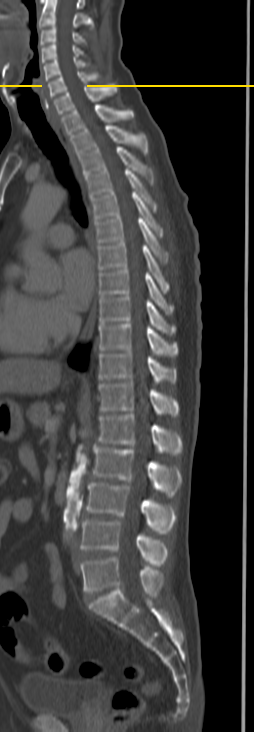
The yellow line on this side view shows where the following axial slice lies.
The line crosses the C6 vertebral body.
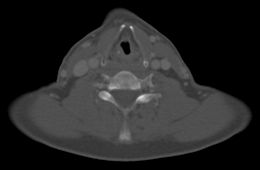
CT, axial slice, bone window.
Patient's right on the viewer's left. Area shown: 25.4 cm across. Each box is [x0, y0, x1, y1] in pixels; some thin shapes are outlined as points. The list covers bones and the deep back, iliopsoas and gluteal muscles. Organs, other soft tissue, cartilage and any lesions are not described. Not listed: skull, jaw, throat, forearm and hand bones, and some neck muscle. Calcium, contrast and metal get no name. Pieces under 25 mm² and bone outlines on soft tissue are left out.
C6 vertebra at [95, 71, 152, 90] and [99, 94, 115, 104]. The part of C7 is at [136, 94, 160, 101] and [119, 131, 129, 139]. Left deep back muscles (part) at [133, 113, 160, 135]. Right deep back muscles (part) at [90, 113, 115, 132].